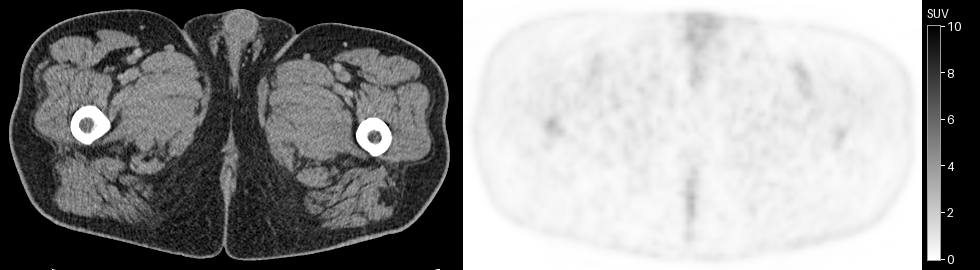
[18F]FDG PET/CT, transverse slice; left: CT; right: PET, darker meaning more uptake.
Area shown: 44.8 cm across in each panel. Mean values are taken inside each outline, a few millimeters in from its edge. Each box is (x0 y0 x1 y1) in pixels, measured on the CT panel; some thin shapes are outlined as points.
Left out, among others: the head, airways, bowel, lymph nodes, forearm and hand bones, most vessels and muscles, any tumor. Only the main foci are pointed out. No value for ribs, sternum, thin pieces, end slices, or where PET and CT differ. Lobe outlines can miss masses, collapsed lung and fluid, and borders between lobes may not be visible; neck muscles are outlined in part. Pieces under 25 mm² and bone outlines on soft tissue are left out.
Level of the upper thighs, below the pelvic bones.
Left gluteus maximus (321 168 390 223): SUVmean 0.4. Right gluteus maximus (61 158 133 212): SUVmean 0.5. Left femur, (356 118 391 155), SUVmean 1.1. Right femur, (71 106 110 144), SUVmean 1.4.